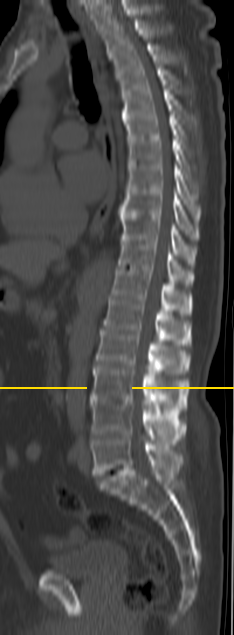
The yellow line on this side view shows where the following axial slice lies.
The line crosses the L3 vertebral body.
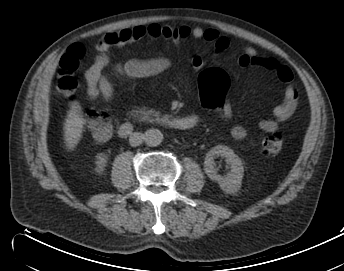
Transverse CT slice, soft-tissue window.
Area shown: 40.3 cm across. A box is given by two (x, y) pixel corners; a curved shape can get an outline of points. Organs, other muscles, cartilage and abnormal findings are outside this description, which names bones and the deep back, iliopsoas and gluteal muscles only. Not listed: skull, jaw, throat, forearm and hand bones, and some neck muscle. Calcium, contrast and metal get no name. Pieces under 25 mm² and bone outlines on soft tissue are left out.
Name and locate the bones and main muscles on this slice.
Structures:
L3 vertebra: outline (152, 152) (174, 157) (179, 173) (173, 189) (195, 204) (191, 205) (181, 199) (163, 200) (159, 205) (159, 220) (163, 226) (160, 233) (156, 233) (153, 228) (157, 222) (153, 203) (132, 193) (140, 186) (135, 160)
Left deep back muscles: (164, 205)-(213, 237)
Right deep back muscles: (100, 204)-(154, 232)
Left psoas: (184, 161)-(202, 193)
Right psoas: (111, 154)-(132, 188)